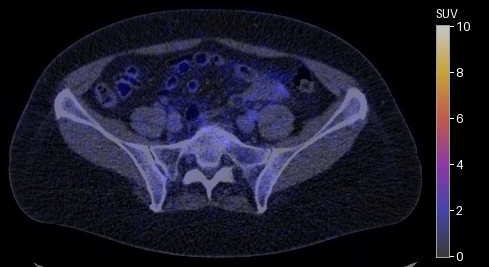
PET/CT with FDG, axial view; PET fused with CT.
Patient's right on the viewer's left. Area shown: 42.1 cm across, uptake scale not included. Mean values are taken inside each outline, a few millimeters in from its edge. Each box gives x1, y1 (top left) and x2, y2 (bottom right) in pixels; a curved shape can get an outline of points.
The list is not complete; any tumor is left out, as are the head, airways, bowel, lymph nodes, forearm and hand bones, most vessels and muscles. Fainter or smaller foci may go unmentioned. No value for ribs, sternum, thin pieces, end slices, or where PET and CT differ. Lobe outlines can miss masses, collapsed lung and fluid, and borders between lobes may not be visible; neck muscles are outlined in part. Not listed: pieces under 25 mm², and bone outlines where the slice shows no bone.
The slice passes through the pelvis.
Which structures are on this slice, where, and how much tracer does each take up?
Structures:
Left iliac artery: x1=249 y1=110 x2=257 y2=118
Right iliac artery: x1=169 y1=112 x2=179 y2=118
Left iliac vein: x1=237 y1=115 x2=254 y2=132; SUVmean 1.3
Right iliac vein: x1=167 y1=119 x2=180 y2=132
Left deep back muscles: x1=215 y1=187 x2=249 y2=211; SUVmean 0.5
Right deep back muscles: x1=169 y1=187 x2=203 y2=209; SUVmean 0.6
Right gluteus maximus: x1=130 y1=189 x2=145 y2=200
Left gluteus medius: outline 355,122 359,132 353,145 328,168 294,188 278,189 281,176 304,150; SUVmean 0.5
Right gluteus medius: outline 63,119 95,133 123,153 139,170 143,182 133,182 70,148 58,126; SUVmean 0.6
Left iliopsoas: x1=257 y1=98 x2=340 y2=145; SUVmean 0.7
Right iliopsoas: x1=89 y1=106 x2=166 y2=141; SUVmean 0.8
Left ilium: outline 349,87 357,87 362,92 366,101 365,117 327,132 293,155 272,184 265,211 257,212 255,181 272,150 294,147 311,138 335,114; SUVmean 1.1
Right ilium: outline 66,87 104,129 123,141 148,146 154,165 165,176 165,197 160,211 150,208 152,199 146,181 125,149 86,123 56,115 56,95; SUVmean 1.1
Sacrum: x1=150 y1=124 x2=269 y2=180 and outline 224,167 231,167 229,171 232,182 220,180 212,187 209,197 206,187 199,180 183,182 184,175 190,170 199,170 209,181; SUVmean 1.2